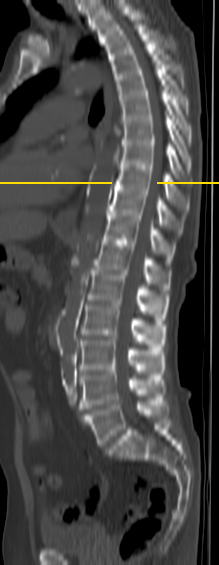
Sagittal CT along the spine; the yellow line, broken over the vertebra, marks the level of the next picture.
The line runs through the body of T9.
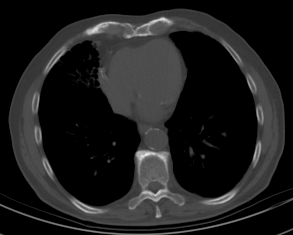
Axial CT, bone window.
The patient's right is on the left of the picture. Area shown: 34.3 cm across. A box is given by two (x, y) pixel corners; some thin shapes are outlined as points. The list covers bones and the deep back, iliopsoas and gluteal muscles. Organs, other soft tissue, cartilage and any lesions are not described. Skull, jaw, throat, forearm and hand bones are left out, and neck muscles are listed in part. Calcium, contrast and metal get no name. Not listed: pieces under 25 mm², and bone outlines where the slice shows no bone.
Anatomy:
Part of T8: (156, 206)-(160, 217)
T9 vertebra: (128, 153)-(184, 209)
Left 5th rib: (224, 43)-(242, 65)
Left 6th rib: (247, 76)-(256, 94)
Left 7th rib: (256, 106)-(263, 125)
Left 8th rib: (252, 142)-(260, 167)
Left 9th rib: (199, 191)-(235, 204)
Right 5th rib: (44, 47)-(64, 74)
Right 6th rib: (32, 93)-(38, 114)
Right 7th rib: (35, 127)-(41, 145)
Right 8th rib: (43, 158)-(53, 180)
Right 9th rib: (71, 199)-(107, 213)
Sternum: (124, 23)-(152, 37)
Left deep back muscles: (161, 201)-(193, 215)
Right deep back muscles: (120, 202)-(152, 217)